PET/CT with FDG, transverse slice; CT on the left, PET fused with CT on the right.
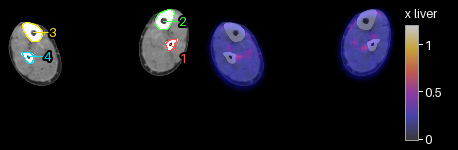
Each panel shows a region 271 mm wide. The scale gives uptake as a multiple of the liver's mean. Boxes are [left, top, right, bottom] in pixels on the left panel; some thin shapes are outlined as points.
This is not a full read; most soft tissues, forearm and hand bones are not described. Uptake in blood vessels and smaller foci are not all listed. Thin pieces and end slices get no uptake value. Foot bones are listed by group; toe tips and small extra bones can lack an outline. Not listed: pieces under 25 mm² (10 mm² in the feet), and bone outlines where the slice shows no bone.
Lower legs.
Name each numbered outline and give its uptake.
1: left fibula
2: left tibia, about 0.1 x liver
3: right tibia, about 0.1 x liver
4: right fibula